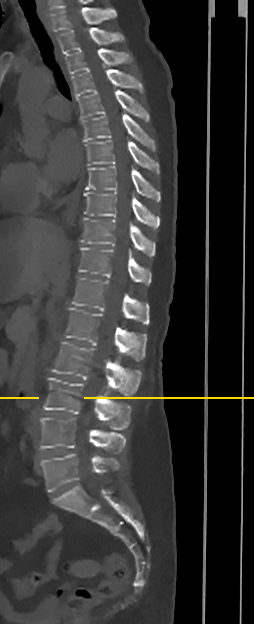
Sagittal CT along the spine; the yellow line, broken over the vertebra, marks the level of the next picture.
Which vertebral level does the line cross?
The line runs through the body of L3.
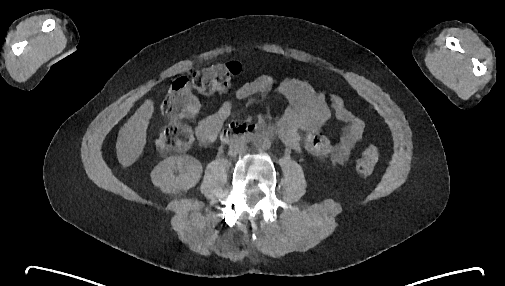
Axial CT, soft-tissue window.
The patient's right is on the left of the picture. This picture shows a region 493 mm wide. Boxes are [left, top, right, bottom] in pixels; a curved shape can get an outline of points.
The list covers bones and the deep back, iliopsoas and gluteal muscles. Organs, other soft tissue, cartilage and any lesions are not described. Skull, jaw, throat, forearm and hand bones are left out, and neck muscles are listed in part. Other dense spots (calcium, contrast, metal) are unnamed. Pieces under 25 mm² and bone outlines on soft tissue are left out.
Structures:
Part of L2: [263, 210, 268, 219]
L3 vertebra: [223, 154, 287, 221]
Left deep back muscles: [261, 211, 330, 253]
Right deep back muscles: [175, 216, 248, 258]
Left psoas: [280, 157, 303, 199]
Right psoas: [201, 159, 228, 199]